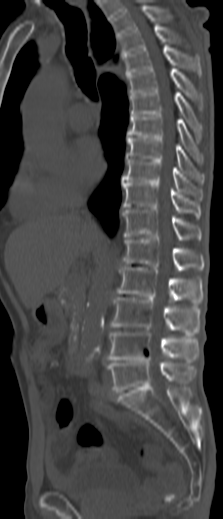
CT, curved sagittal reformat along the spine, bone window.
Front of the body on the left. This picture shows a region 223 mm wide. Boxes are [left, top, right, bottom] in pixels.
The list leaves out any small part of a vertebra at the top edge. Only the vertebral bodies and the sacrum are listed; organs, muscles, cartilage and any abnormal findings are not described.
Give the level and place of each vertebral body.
The vertebral bodies shown are:
T2: [102, 0, 120, 16] (cut by the top edge)
T3: [112, 15, 133, 33]
T4: [121, 32, 143, 51]
T5: [125, 51, 150, 71]
T6: [130, 72, 155, 92]
T7: [131, 93, 160, 113]
T8: [133, 117, 162, 137]
T9: [130, 138, 162, 159]
T10: [128, 162, 159, 182]
T11: [125, 183, 156, 206]
T12: [127, 212, 157, 234]
L1: [127, 237, 158, 263]
L2: [121, 267, 155, 296]
L3: [113, 297, 152, 326]
L4: [111, 333, 149, 359]
L5: [111, 360, 149, 389]
Sacrum and coccyx: [117, 381, 202, 509]